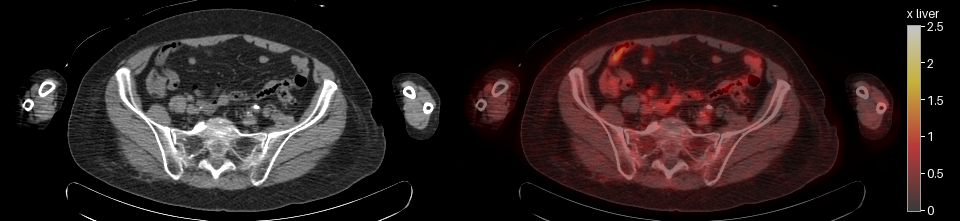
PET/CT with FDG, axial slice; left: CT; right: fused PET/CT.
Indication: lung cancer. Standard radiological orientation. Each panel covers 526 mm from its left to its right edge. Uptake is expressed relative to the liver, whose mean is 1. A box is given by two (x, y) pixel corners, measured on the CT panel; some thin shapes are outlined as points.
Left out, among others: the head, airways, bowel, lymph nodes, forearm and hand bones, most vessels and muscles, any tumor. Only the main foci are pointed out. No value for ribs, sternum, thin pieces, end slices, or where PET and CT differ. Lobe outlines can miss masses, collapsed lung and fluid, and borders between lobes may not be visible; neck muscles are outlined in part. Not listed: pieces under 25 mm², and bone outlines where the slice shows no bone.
The slice passes through the pelvis.
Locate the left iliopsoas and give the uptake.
Outline (317, 90) (320, 93) (313, 112) (300, 123) (275, 129) (273, 121) (262, 112) (264, 107) (273, 106) (280, 113) (297, 119) (310, 104); mean uptake 0.3 times the liver's.
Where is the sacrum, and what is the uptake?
At (171, 121)-(266, 168) and (199, 160)-(235, 178); mean uptake 0.4 times the liver's.
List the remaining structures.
Left iliac artery: (251, 105)-(259, 111)
Right iliac artery: (187, 96)-(193, 101)
Right iliacus: (146, 106)-(169, 124) and (134, 94)-(140, 105); mean uptake 0.4 times the liver's
Left gluteus medius: outline (337, 100) (344, 104) (344, 122) (339, 134) (331, 141) (306, 149) (278, 163) (276, 160) (283, 148) (297, 135) (324, 122); mean uptake 0.3 times the liver's
Right ilium: outline (122, 68) (128, 69) (130, 93) (136, 106) (147, 117) (170, 130) (170, 138) (182, 169) (176, 179) (164, 167) (162, 152) (152, 129) (120, 95) (116, 73); mean uptake 0.4 times the liver's
Left ilium: outline (326, 80) (333, 82) (336, 88) (323, 114) (284, 142) (264, 180) (255, 185) (251, 180) (253, 164) (263, 151) (267, 135) (285, 131) (304, 122) (317, 107); mean uptake 0.4 times the liver's
Right gluteus maximus: (118, 139)-(163, 177); mean uptake 0.3 times the liver's
Left gluteus maximus: (270, 151)-(324, 182); mean uptake 0.3 times the liver's
Left iliac vein: (244, 115)-(257, 124)
Right iliac vein: (187, 105)-(195, 114)
Right gluteus medius: outline (108, 94) (113, 95) (151, 135) (159, 150) (158, 156) (149, 153) (112, 123) (106, 109); mean uptake 0.3 times the liver's
Right psoas: (169, 96)-(186, 112); mean uptake 0.3 times the liver's
Right deep back muscles: (185, 169)-(211, 186); mean uptake 0.4 times the liver's
Left deep back muscles: (220, 174)-(246, 189); mean uptake 0.3 times the liver's